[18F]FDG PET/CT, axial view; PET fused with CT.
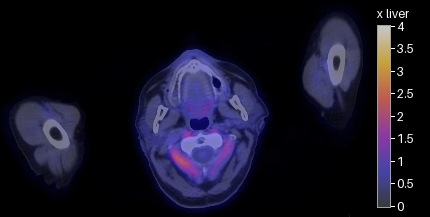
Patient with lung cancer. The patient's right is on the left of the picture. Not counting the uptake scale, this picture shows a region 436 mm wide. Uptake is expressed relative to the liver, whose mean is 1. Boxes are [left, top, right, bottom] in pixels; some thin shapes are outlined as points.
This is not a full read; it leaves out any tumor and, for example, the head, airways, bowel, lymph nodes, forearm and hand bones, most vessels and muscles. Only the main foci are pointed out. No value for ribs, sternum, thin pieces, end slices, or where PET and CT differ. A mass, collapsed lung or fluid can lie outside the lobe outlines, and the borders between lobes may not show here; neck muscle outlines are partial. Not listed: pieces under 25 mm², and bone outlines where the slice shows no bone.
Level of the upper cervical spine.
Structures:
Left humerus: [328, 42, 344, 83]; mean uptake 0.2 times the liver's
Right humerus: [43, 118, 68, 147]; mean uptake 0.2 times the liver's
Cervical vertebrae (parts of two levels): [209, 134, 221, 147] and [193, 134, 210, 146] and [230, 135, 235, 139] and [181, 137, 193, 152]
A focus of increased uptake lies at the level of the upper neck, right of the midline, behind the spine, at [171, 149, 196, 174]; peak uptake 2.3 times the liver's mean. Focal uptake at the level of the upper neck, right of the midline, next to the spine, at [185, 131, 191, 136]: peak uptake 1.6 times the liver's mean. There is a focus of increased uptake at the level of the upper neck, left of the midline, beside the spine (peak uptake 1.5 times the liver's mean), at [221, 142, 229, 156]. At the edge of a vertebra, degenerative change or muscle can take up FDG; infection, inflammation or a tumor can look the same.